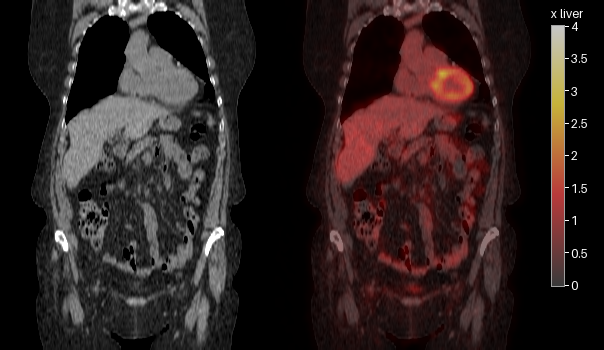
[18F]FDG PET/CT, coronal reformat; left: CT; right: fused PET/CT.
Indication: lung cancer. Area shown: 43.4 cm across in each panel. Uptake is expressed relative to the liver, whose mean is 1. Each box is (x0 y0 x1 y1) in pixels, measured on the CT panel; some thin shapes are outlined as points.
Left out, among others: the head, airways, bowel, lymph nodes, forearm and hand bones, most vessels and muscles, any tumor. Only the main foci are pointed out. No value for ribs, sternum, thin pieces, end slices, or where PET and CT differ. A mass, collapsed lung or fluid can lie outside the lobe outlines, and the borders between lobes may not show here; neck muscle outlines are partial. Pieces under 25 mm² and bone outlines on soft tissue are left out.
The plane lies in the front part of the trunk.
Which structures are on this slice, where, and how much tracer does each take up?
Liver (64 97 168 186): mean uptake on this slice 1.0 times the whole liver's mean. The left lower lobe is at (205 81 212 96). The right lower lobe is at outline 95,87 112,87 112,93 98,96 91,105 83,105 82,108 78,108 75,115 72,115 66,121 68,100 78,97 79,94 85,94 86,91 94,91, mean uptake 0.3 times the liver's. Right middle lobe, (69 59 124 99), mean uptake 0.2 times the liver's. The left upper lobe is at (148 12 208 80), mean uptake 0.1 times the liver's. The right upper lobe is at (78 16 127 61), mean uptake 0.1 times the liver's. Pancreas at (126 137 155 161). The stomach is at (159 112 181 130), mean uptake 0.7 times the liver's. Myocardium, outline 171,66 178,66 179,69 189,69 197,81 198,90 196,96 190,99 189,102 185,102 184,105 171,105 170,102 163,102 157,96 153,86 153,81 156,81 159,77 160,69 170,69, peak uptake 2.7 times the liver's mean. The right atrium is at (117 62 145 96), mean uptake 0.8 times the liver's. The left ventricle is at (164 72 193 99) and (154 75 158 80), mean uptake 1.4 times the liver's. Right ventricle at (145 81 159 99). Aorta (125 31 154 77): mean uptake 0.8 times the liver's. The junction of the right ventricular outflow tract and the main pulmonary artery is at (149 47 171 68), mean uptake 0.8 times the liver's. Left gluteus minimus: (211 244 217 252). Left iliopsoas at (194 247 203 283). Right iliopsoas at (71 256 73 261) and (74 269 76 274). Left ilium: outline 215,228 222,228 223,233 221,236 217,237 217,240 213,241 208,252 205,252 209,237. The right ilium is at (55 231 67 249). The left clavicle is at (144 0 155 8). Right clavicle: (118 0 127 8). The sternum is at (122 3 141 15). The right ribs are at (94 19 97 21) and (83 28 86 36) and (76 44 79 52) and (73 62 75 68) and (69 78 72 86) and (64 97 66 105) and (62 119 65 127). Left ribs: (160 3 165 11) and (176 12 181 18) and (189 22 193 27) and (206 59 209 68) and (210 78 214 83) and (218 97 221 105) and (220 119 222 130).